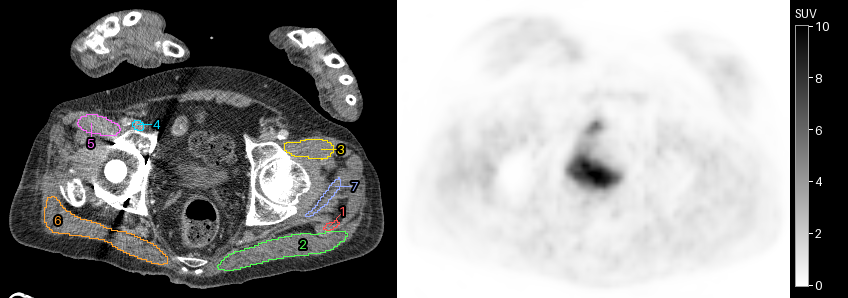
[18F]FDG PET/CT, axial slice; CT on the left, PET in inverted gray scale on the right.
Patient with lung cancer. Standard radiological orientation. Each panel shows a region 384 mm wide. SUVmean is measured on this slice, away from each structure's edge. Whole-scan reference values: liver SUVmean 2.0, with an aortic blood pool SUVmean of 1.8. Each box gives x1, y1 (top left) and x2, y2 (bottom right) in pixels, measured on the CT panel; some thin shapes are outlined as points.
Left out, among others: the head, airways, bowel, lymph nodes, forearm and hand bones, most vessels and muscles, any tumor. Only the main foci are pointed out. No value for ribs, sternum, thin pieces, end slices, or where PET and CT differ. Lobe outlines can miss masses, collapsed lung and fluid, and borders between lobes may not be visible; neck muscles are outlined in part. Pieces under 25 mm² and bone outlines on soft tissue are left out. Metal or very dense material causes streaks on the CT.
Pelvic level.
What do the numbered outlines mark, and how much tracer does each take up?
1: left gluteus medius
2: left gluteus maximus, SUVmean about 0.9
3: left iliopsoas, SUVmean about 1.1
4: right external iliac or femoral vein
5: right iliopsoas, SUVmean about 1.0
6: right gluteus maximus, SUVmean about 0.9
7: left gluteus minimus
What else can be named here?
Urinary bladder: x1=215 y1=169 x2=228 y2=181 and x1=176 y1=158 x2=184 y2=166
Left external iliac or femoral artery: x1=277 y1=130 x2=288 y2=139
Right external iliac or femoral artery: x1=121 y1=117 x2=130 y2=126
Left external iliac or femoral vein: x1=260 y1=130 x2=276 y2=141
Left ilium, acetabulum and superior pubic ramus: x1=246 y1=139 x2=296 y2=224; SUVmean about 0.9
Right hip bone: x1=95 y1=130 x2=156 y2=215; SUVmean about 0.7
Coccyx or lowest sacrum: x1=177 y1=257 x2=207 y2=272
Left femur: x1=259 y1=158 x2=311 y2=205; SUVmean about 0.7
Right femur: x1=102 y1=157 x2=128 y2=184 and x1=70 y1=185 x2=84 y2=205; SUVmean about 0.1
Increased uptake in or close to the urinary bladder lies at x1=170 y1=151 x2=223 y2=189; peak over SUV 10, where the scale ends.
Further areas of uptake in the abdomen or pelvis: x1=191 y1=121 x2=203 y2=133; peak SUV 5.6 in this picture.